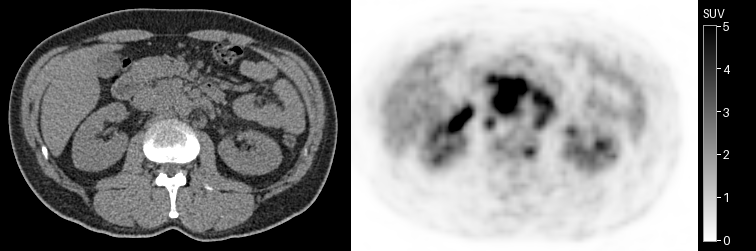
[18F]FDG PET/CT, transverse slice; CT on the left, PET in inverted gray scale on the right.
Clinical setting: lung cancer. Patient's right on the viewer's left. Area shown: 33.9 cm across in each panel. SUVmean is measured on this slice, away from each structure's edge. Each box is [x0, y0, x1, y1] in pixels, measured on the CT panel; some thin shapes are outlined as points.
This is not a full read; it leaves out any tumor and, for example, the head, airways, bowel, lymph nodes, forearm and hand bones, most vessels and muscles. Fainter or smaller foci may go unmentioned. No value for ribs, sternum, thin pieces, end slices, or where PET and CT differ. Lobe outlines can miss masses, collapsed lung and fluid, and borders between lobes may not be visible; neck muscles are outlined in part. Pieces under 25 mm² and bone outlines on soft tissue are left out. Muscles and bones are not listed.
Abdomen.
The gallbladder is at [95, 52, 119, 77], SUVmean 1.2. Left kidney, [218, 130, 280, 174], SUVmean 2.1. Right kidney, [72, 103, 127, 171], SUVmean 2.9. Liver, [41, 44, 120, 155], SUVmean 1.9. Pancreas, [132, 56, 179, 82], SUVmean 1.6. Aorta at [172, 95, 191, 115]. The inferior vena cava is at [134, 87, 170, 109], no mean, as the focus overlaps it.
On PET there is increased uptake at [246, 143, 251, 148], in or next to the left kidney (peak SUV 4.3 in this picture). Increased uptake in or close to the right kidney lies at [95, 106, 121, 133]; peak above SUV 5, the top of the scale.
There is a focus of increased uptake at the edge of the inferior vena cava (peak above SUV 5, the top of the scale), at [137, 76, 178, 114].
There is increased uptake at [182, 91, 201, 111] (peak above SUV 5, the top of the scale).